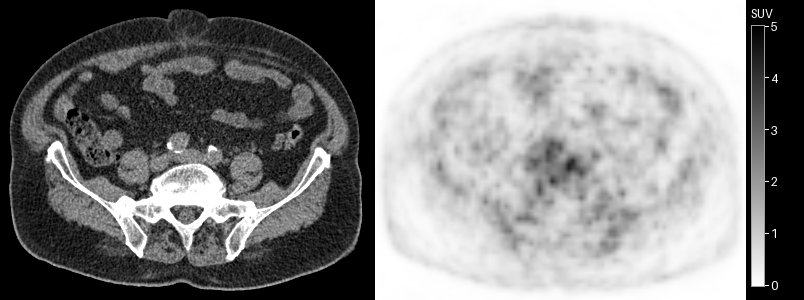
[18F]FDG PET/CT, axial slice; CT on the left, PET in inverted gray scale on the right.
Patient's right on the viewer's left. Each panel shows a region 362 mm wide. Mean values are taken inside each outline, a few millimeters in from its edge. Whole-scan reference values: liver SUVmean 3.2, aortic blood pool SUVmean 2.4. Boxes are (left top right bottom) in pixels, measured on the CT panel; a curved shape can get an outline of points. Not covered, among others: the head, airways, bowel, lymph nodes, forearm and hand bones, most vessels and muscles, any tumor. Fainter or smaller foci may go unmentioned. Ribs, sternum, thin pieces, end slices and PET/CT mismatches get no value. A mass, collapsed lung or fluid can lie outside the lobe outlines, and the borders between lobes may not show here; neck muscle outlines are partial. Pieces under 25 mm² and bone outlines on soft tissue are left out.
The slice passes through the pelvis.
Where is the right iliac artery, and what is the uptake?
At (166 132 187 151); SUVmean 2.8, similar to the liver.
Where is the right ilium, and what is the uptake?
Outline 56,140 61,143 70,170 80,183 108,202 115,203 124,197 125,211 147,238 142,256 137,256 126,244 125,234 114,215 63,177 48,157 48,148; SUVmean 1.8.
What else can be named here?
Right psoas: (120 151 147 182); SUVmean 1.1
Right gluteus maximus: (96 243 124 254)
Right gluteus medius: outline 46,168 52,168 69,188 113,217 121,229 121,236 109,236 68,219 53,208 46,196; SUVmean 0.8
Left iliacus: outline 308,154 306,170 289,193 264,204 251,197 253,192 270,183 284,185 289,182; SUVmean 1.0
Sacrum: (123 191 252 244); SUVmean 1.7
Right iliac vein: (150 154 169 171)
Left iliac artery: (208 146 222 162)
Left psoas: (230 154 261 188); SUVmean 1.2
Left ilium: outline 317,146 329,154 327,167 301,193 262,217 245,238 244,247 235,258 226,258 225,242 234,226 253,208 253,203 257,209 267,208 290,194 307,171; SUVmean 1.9
Left deep back muscles: (193 231 222 264); SUVmean 1.1
Left gluteus medius: outline 322,172 329,175 329,184 318,216 292,233 272,241 254,242 256,229 301,197; SUVmean 0.9
Right iliacus: (83 178 122 197); SUVmean 1.1
Left iliac vein: (176 149 212 162); SUVmean 2.3, below the liver
Vertebra: (154 165 221 190); SUVmean 2.6
Right deep back muscles: (148 228 181 261); SUVmean 1.1